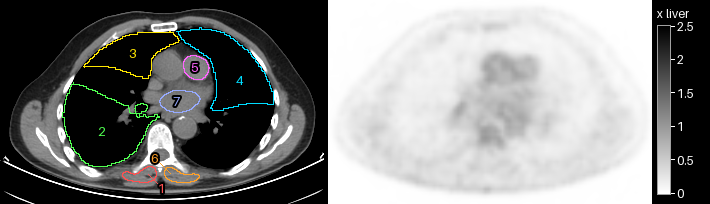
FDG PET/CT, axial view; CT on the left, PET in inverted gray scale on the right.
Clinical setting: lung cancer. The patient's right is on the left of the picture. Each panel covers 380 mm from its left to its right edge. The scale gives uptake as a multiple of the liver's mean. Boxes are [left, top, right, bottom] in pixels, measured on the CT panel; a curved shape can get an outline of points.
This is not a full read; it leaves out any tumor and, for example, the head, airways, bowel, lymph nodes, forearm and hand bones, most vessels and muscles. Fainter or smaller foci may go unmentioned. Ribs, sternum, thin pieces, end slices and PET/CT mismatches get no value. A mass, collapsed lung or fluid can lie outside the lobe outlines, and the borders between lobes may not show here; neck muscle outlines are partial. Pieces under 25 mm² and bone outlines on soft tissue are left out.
Chest.
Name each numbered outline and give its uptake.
1: right paraspinal muscles, about 0.3 x liver
2: lower lobe of the right lung, about 0.2 x liver
3: upper lobe of the right lung, about 0.2 x liver
4: upper lobe of the left lung, about 0.2 x liver
5: pulmonary artery, about 0.7 x liver
6: left paraspinal muscles, about 0.3 x liver
7: left atrium, about 0.7 x liver
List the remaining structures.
Lower lobe of the left lung: [183, 104, 273, 167]; about 0.2 x liver
Middle lobe of the right lung: [74, 67, 148, 104]; about 0.2 x liver
Aorta: [153, 50, 180, 80] and [172, 117, 196, 139]; about 0.8 x liver
Left scapula: [258, 126, 291, 159]
Right scapula: [36, 128, 68, 165]
Sternum: [151, 22, 177, 31]
Vertebra: outline 159,124 169,130 172,154 186,165 186,171 171,163 161,166 147,163 133,171 133,167 148,155 148,135 152,127; about 0.9 x liver
Right ribs: [103, 35, 116, 44] and [64, 77, 73, 93] and [57, 105, 61, 119] and [58, 128, 64, 142] and [64, 148, 74, 161] and [81, 167, 101, 176]
Left ribs: [252, 51, 266, 71] and [273, 91, 278, 105] and [271, 115, 277, 128] and [260, 134, 269, 149] and [222, 159, 249, 174]